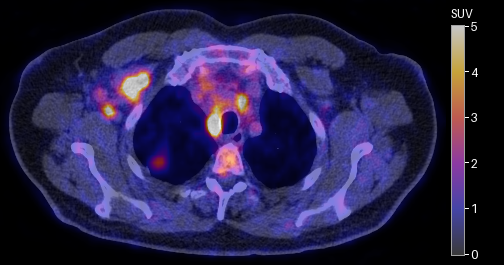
[18F]FDG PET/CT, axial view; fused image.
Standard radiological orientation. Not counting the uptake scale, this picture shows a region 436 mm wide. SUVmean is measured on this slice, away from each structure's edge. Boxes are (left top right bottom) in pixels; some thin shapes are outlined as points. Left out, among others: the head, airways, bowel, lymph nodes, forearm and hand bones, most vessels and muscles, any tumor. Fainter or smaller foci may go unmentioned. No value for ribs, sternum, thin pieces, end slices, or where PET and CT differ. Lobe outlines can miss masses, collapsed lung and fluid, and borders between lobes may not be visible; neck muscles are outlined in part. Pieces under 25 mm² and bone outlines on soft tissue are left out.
Chest.
On this slice:
- Left upper lobe: (244 91 314 185); SUVmean 0.5
- Right upper lobe: (135 88 215 182); SUVmean 0.6
- Left deep back muscles: (229 194 263 219); SUVmean 0.7
- Right deep back muscles: (184 194 217 218); SUVmean 0.8
- Left clavicle: (246 67 253 73)
- Right clavicle: (199 67 206 73)
- Left scapula: outline 361,142 368,142 372,147 358,160 356,175 345,192 343,202 349,213 339,219 332,210 326,210 312,214 298,224 303,211 325,203 345,183 351,169 351,152; SUVmean 1.1
- Right scapula: outline 75,142 92,147 95,166 102,178 116,192 126,191 127,197 144,202 150,211 148,217 121,196 113,200 108,216 96,211 103,192 86,158 72,150; SUVmean 1.1
- Sternum: (199 45 255 65)
- Vertebrae (parts of two levels): (213 145 243 174) and (207 178 220 187) and (233 182 244 188) and (209 186 244 219) and (192 191 204 196); SUVmean 2.8
- Right ribs: (165 61 189 85) and (125 105 141 128) and (128 155 143 177) and (179 190 190 196)
- Left ribs: (268 71 291 94) and (310 114 325 139) and (301 169 320 190)
Focal uptake in the chest, right of the midline, at (121 72 149 101): peak above SUV 5, the top of the scale. There is a focus of increased uptake in the chest, near the midline, next to the right upper lobe (peak above SUV 5, the top of the scale), at (206 104 222 136). There is a focus of increased uptake in the chest, near the midline (peak above SUV 5, the top of the scale), at (236 94 247 111). There is a focus of increased uptake in the chest, right of the midline (peak above SUV 5, the top of the scale), at (103 105 114 116).